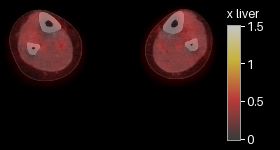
FDG PET/CT, transverse slice; fused image.
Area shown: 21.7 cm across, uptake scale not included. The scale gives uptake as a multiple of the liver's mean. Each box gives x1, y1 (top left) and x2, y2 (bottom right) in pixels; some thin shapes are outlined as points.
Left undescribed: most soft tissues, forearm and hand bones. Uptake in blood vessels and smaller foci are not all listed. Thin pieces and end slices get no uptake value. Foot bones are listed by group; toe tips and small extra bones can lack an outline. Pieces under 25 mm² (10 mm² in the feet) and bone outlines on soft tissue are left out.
The slice passes through the lower legs.
| Structure | Location | Uptake |
|---|---|---|
| left fibula | x1=185 y1=38 x2=197 y2=50 | - |
| right fibula | x1=27 y1=42 x2=39 y2=54 | - |
| left tibia | x1=163 y1=11 x2=184 y2=34 | mean uptake 0.1 times the liver's |
| right tibia | x1=38 y1=12 x2=60 y2=32 | mean uptake 0.1 times the liver's |